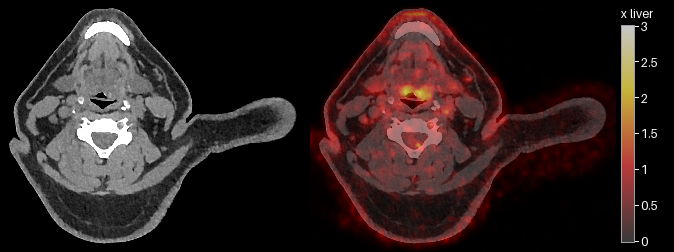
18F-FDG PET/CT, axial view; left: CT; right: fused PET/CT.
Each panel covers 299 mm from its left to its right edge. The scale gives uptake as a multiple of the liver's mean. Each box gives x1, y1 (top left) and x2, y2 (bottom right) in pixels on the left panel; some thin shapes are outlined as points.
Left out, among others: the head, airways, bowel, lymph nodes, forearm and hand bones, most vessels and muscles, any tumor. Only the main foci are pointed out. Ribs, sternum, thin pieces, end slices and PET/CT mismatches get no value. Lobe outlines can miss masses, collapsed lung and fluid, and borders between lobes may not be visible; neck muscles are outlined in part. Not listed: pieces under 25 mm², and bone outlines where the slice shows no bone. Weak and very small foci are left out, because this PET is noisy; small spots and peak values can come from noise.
Level of the middle cervical spine.
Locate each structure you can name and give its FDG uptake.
The cervical vertebra is at x1=76 y1=117 x2=131 y2=159, about 0.5 x liver.
Focal uptake at the level of the middle of the neck, near the midline, in front of the spine, at x1=90 y1=86 x2=120 y2=101: up to 2.4 x liver.